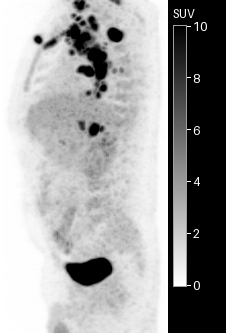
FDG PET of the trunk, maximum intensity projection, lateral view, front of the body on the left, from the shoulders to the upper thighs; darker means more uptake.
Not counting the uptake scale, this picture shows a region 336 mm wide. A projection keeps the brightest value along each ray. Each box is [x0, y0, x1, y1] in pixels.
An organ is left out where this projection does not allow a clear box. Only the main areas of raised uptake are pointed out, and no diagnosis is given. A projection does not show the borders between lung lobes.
Organs that stand out:
- Liver: [24, 89, 124, 173]; projected value about SUV 3.0
- Urinary bladder: [62, 254, 114, 288]; peak over SUV 10, where the scale ends
- Kidney region: [77, 123, 121, 182]; peak over SUV 10, where the scale ends
Focal uptake at the level of the chest, at [105, 26, 125, 43]: peak over SUV 10, where the scale ends. Increased uptake at the level of the chest covers [32, 13, 113, 101] (peak over SUV 10, where the scale ends). A focus of increased uptake lies at the level of the lower neck, at [77, 0, 91, 10]; peak over SUV 10, where the scale ends. There is a focus of increased uptake at the level of the lower neck (peak SUV 7.7 in this picture), at [108, 0, 122, 6]. Focal uptake at the level of the chest, at [111, 68, 117, 74]: peak SUV 5.9 in this picture. A focus of increased uptake lies at the level of the chest, at [119, 68, 124, 73]; peak SUV 5.7 in this picture.
Further areas of uptake project over the abdomen or pelvis at [76, 119, 86, 131], [99, 124, 109, 135] and [53, 230, 60, 240]; highest among them: peak SUV 9.4 in this picture.